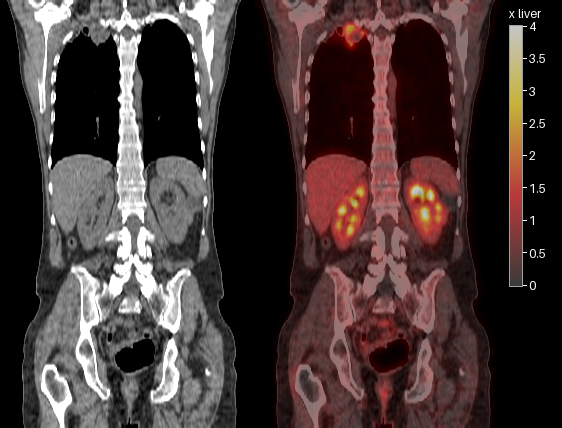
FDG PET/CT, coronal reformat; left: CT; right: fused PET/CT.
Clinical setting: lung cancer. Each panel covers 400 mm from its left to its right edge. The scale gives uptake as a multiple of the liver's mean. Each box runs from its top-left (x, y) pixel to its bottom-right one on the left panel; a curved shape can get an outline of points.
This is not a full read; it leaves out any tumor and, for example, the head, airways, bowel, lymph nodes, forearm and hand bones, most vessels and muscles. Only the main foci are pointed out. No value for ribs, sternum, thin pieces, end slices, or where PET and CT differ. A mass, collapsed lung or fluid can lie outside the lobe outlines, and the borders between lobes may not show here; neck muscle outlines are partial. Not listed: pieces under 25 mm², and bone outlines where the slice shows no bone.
The plane lies in the back part of the trunk.
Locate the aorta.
At (134, 75) to (143, 108).
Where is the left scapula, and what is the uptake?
Outline (181, 0) (183, 0) (185, 9) (193, 9) (198, 0) (206, 0) (212, 6) (211, 15) (207, 19) (206, 25) (206, 30) (212, 31) (212, 55) (209, 74) (202, 49) (202, 28) (197, 19) (191, 18) (186, 11) (183, 15) (183, 12) (180, 11) and (210, 78) to (212, 90); mean uptake 0.4 times the liver's.
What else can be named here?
Sacrum: (141, 284) to (168, 324) and (95, 284) to (121, 321) and (119, 300) to (140, 311); mean uptake 0.5 times the liver's
Left ribs: (146, 12) to (179, 24) and (137, 34) to (140, 43) and (187, 34) to (193, 43) and (192, 53) to (196, 65) and (195, 72) to (198, 83) and (196, 94) to (199, 105) and (198, 119) to (201, 130) and (201, 141) to (204, 152) and (203, 169) to (205, 177) and (204, 197) to (206, 205)
Right lower lobe: (51, 66) to (118, 165); mean uptake 0.3 times the liver's
Left gluteus maximus: (203, 328) to (222, 377) and (191, 394) to (215, 427); mean uptake 0.3 times the liver's
Left gluteus medius: (183, 278) to (203, 340); mean uptake 0.3 times the liver's
Vertebrae (parts of 17 levels): (123, 0) to (126, 11) and (121, 12) to (130, 21) and (128, 16) to (143, 27) and (108, 19) to (124, 30) and (118, 37) to (137, 52) and (119, 53) to (135, 68) and (120, 69) to (132, 83) and (120, 84) to (131, 96) and (120, 97) to (132, 111) and (120, 112) to (137, 130) and (119, 131) to (140, 146) and (117, 147) to (142, 165) and (117, 166) to (144, 183) and (117, 184) to (146, 205) and (118, 206) to (143, 221) and (106, 228) to (129, 258) and (137, 228) to (153, 255) and (117, 247) to (121, 255) and (147, 247) to (151, 258) and (117, 253) to (148, 274) and (114, 266) to (117, 271) and (136, 266) to (151, 286) and (114, 272) to (129, 283); mean uptake 0.8 times the liver's
Left humerus: (207, 0) to (215, 5)
Right humerus: (29, 0) to (44, 11)
Left kidney: (150, 178) to (193, 243); mean uptake 1.8 times the liver's
Left hip bone: (150, 341) to (178, 402); mean uptake 0.4 times the liver's
Right deep back muscles: (101, 0) to (121, 18); mean uptake 0.4 times the liver's
Right scapula: outline (45, 3) (54, 3) (58, 9) (62, 3) (65, 3) (66, 6) (69, 6) (69, 15) (67, 18) (62, 18) (61, 21) (56, 21) (55, 24) (52, 24) (47, 34) (44, 108) (43, 111) (40, 111) (39, 84) (43, 77) (45, 37) (41, 22) (35, 18) (35, 12) (38, 9) (42, 9); mean uptake 0.5 times the liver's
Left lower lobe: (138, 59) to (201, 168); mean uptake 0.3 times the liver's
Left psoas: (147, 206) to (160, 233)
Right psoas: (106, 209) to (118, 233)
Right clavicle: (63, 0) to (72, 5)
Right kidney: (77, 178) to (113, 249); mean uptake 1.8 times the liver's
Right femur: (41, 366) to (71, 427); mean uptake 0.2 times the liver's
Left deep back muscles: (129, 0) to (146, 18); mean uptake 0.5 times the liver's
Right gluteus medius: (39, 272) to (77, 368); mean uptake 0.3 times the liver's
Spleen: (157, 156) to (203, 196); mean uptake 0.8 times the liver's
Left upper lobe: (138, 19) to (194, 86); mean uptake 0.3 times the liver's
Right ribs: (102, 22) to (107, 27) and (64, 31) to (71, 43) and (114, 34) to (118, 43) and (54, 56) to (58, 65) and (51, 72) to (55, 83) and (51, 91) to (55, 105) and (51, 112) to (54, 124) and (50, 134) to (52, 146) and (48, 156) to (50, 168) and (49, 181) to (51, 193) and (51, 216) to (54, 224)
Right hip bone: outline (72, 266) (80, 266) (81, 269) (85, 269) (98, 284) (94, 291) (94, 305) (97, 309) (98, 321) (97, 324) (92, 324) (89, 328) (89, 336) (94, 350) (97, 377) (99, 383) (103, 387) (107, 387) (109, 391) (108, 399) (102, 399) (97, 391) (93, 390) (92, 386) (89, 386) (81, 362) (76, 358) (76, 347) (81, 336) (81, 284) (71, 271); mean uptake 0.6 times the liver's
Right gluteus maximus: (38, 337) to (41, 346)
Left ilium: (162, 269) to (190, 333); mean uptake 0.6 times the liver's
Right upper lobe: (56, 34) to (118, 93); mean uptake 0.3 times the liver's
Liver: (53, 156) to (110, 233); here 1.1 times the whole liver's mean
Increased uptake in or close to the left kidney lies at (156, 184) to (179, 202), (165, 206) to (175, 224) and (182, 203) to (187, 211); brightest of these: peak above 4 times the liver's mean, the top of the scale. On PET there is increased uptake at (84, 206) to (91, 215), (96, 197) to (103, 208) and (102, 187) to (109, 196), in or next to the right kidney (brightest of these: peak uptake 3.8 times the liver's mean).
A focus of increased uptake lies in the chest, right of the midline, next to the right upper lobe, at (89, 25) to (102, 49); peak uptake 2.6 times the liver's mean. There is a focus of increased uptake in the chest, right of the midline, next to a right rib (peak uptake 1.9 times the liver's mean), at (104, 28) to (111, 36).